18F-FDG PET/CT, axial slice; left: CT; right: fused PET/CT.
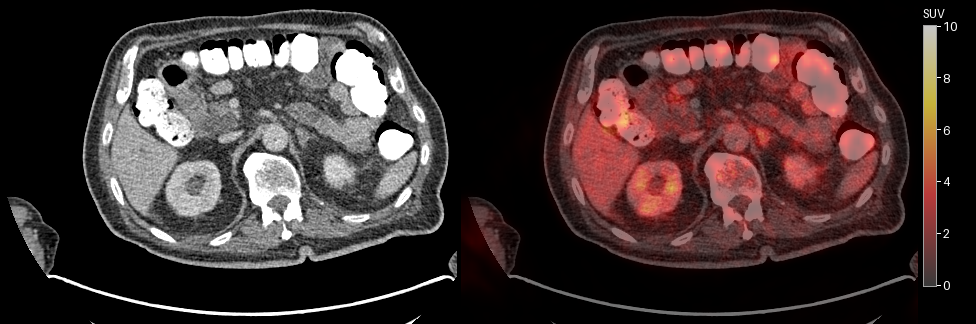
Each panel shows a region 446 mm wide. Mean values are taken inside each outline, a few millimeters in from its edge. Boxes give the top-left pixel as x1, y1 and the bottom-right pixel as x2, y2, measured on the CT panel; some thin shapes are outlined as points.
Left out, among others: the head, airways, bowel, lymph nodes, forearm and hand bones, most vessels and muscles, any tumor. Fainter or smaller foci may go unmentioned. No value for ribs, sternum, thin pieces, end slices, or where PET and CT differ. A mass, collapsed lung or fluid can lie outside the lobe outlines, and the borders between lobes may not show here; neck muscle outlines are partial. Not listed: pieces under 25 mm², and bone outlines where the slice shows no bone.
Abdominal level.
The left adrenal is at x1=294 y1=126 x2=315 y2=147. Left kidney, x1=324 y1=154 x2=356 y2=187, mean SUV 3.0. Right kidney, x1=165 y1=160 x2=221 y2=216, mean SUV 3.7. The liver is at x1=111 y1=109 x2=176 y2=215, mean SUV 2.9. Pancreas x1=210 y1=100 x2=236 y2=127: mean SUV 1.9. Spleen, x1=376 y1=152 x2=415 y2=198, mean SUV 2.2. The stomach with its contents is at x1=159 y1=62 x2=193 y2=95, mean SUV 0.5. Aorta x1=262 y1=123 x2=287 y2=150: mean SUV 1.9. IVC at x1=217 y1=131 x2=239 y2=142. Left paraspinal muscles, x1=293 y1=208 x2=346 y2=236, mean SUV 1.2. Right paraspinal muscles x1=231 y1=222 x2=279 y2=248: mean SUV 1.0. The vertebrae (parts of two levels) are at x1=245 y1=152 x2=301 y2=227 and x1=285 y1=209 x2=293 y2=219 and x1=268 y1=214 x2=279 y2=222 and x1=282 y1=228 x2=290 y2=238, mean SUV 2.5. Right ribs at x1=117 y1=72 x2=132 y2=101 and x1=103 y1=123 x2=112 y2=142 and x1=111 y1=177 x2=122 y2=204 and x1=151 y1=228 x2=173 y2=241 and x1=211 y1=233 x2=230 y2=244. The left ribs are at x1=390 y1=71 x2=403 y2=90 and x1=413 y1=106 x2=423 y2=121 and x1=422 y1=145 x2=427 y2=162 and x1=396 y1=188 x2=410 y2=205 and x1=345 y1=216 x2=369 y2=221.
Increased uptake in or close to the right kidney lies at x1=175 y1=177 x2=185 y2=189, x1=180 y1=202 x2=195 y2=211 and x1=204 y1=177 x2=216 y2=193; brightest of these: SUV up to 6.0 here.
Further areas of uptake in the abdomen or pelvis: x1=155 y1=107 x2=171 y2=127, x1=309 y1=55 x2=317 y2=63 and x1=142 y1=124 x2=150 y2=132; brightest of these: SUV up to 5.8 here.